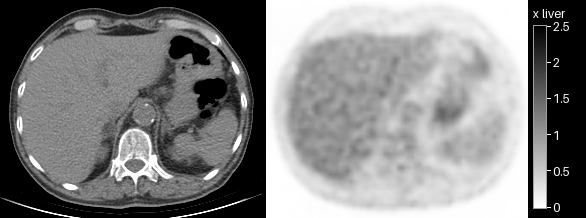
PET/CT with FDG, axial slice; CT on the left, PET in inverted gray scale on the right.
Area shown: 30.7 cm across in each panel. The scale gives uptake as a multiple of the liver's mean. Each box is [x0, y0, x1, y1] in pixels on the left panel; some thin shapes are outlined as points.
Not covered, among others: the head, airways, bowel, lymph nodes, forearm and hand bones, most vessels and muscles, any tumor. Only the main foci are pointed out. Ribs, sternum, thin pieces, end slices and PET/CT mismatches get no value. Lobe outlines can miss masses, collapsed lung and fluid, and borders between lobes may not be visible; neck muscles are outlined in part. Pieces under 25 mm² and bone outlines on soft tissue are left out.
Abdominal level.
| Structure | Location | Uptake |
|---|---|---|
| left adrenal gland | [162, 125, 168, 135] | - |
| right adrenal gland | [109, 118, 115, 126] | - |
| left kidney | [172, 152, 180, 159] | - |
| right kidney | [99, 148, 106, 158] | - |
| liver | [22, 31, 175, 183] | here 1.0 times the whole liver's mean |
| spleen | [173, 108, 236, 165] | mean uptake 0.8 times the liver's |
| stomach | [164, 34, 221, 125] | mean uptake 0.8 times the liver's |
| aorta | [132, 103, 154, 125] | mean uptake 0.9 times the liver's |
| inferior vena cava | [111, 102, 126, 116] | - |
| left deep back muscles | [139, 180, 195, 197] | mean uptake 0.4 times the liver's |
| right deep back muscles | [85, 180, 131, 197] | mean uptake 0.4 times the liver's |
| vertebra | [115, 129, 157, 183] | mean uptake 0.9 times the liver's |
| right ribs | [31, 47, 42, 60] and [18, 83, 24, 96] and [17, 117, 21, 133] and [30, 157, 42, 171] and [110, 162, 116, 174] and [64, 184, 77, 189] | - |
| left ribs | [214, 39, 220, 45] and [232, 63, 239, 74] and [241, 94, 246, 107] and [233, 135, 241, 151] and [153, 159, 172, 178] and [204, 171, 217, 179] | - |